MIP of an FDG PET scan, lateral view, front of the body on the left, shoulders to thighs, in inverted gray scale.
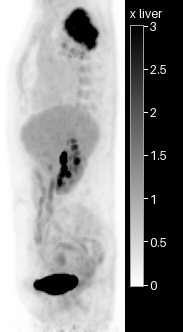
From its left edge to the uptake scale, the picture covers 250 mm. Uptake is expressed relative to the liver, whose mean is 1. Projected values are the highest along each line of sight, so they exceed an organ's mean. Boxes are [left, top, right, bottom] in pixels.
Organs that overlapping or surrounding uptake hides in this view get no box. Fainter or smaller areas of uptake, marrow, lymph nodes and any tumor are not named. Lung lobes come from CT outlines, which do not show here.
Liver, [20, 101, 100, 180], projected value about 1.1 x the liver's mean. Urinary bladder, [32, 271, 79, 297], peak above 3 times the liver's mean, the top of the scale. Kidney region [51, 131, 88, 195]: peak above 3 times the liver's mean, the top of the scale.
Increased uptake at the level of the chest covers [62, 6, 99, 51] (peak above 3 times the liver's mean, the top of the scale).